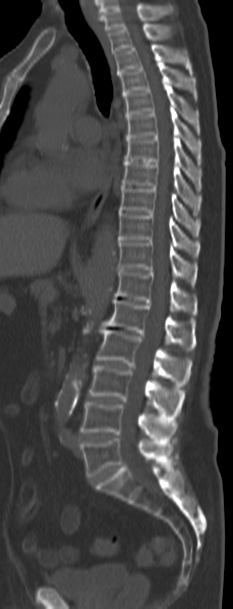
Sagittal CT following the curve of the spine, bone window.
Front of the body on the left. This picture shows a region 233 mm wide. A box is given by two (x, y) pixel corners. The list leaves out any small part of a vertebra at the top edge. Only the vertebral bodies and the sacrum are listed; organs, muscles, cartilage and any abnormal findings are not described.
Vertebral levels from the top down:
- C7: (98, 0)-(117, 11) (cut by the top edge)
- T1: (104, 11)-(122, 29)
- T2: (109, 30)-(131, 50)
- T3: (115, 51)-(140, 70)
- T4: (121, 72)-(147, 92)
- T5: (126, 93)-(153, 113)
- T6: (128, 114)-(156, 137)
- T7: (128, 141)-(158, 161)
- T8: (125, 165)-(157, 185)
- T9: (122, 189)-(155, 212)
- T10: (118, 216)-(152, 239)
- T11: (120, 243)-(152, 268)
- T12: (118, 272)-(152, 299)
- L1: (110, 300)-(147, 330)
- L2: (97, 330)-(138, 363)
- L3: (91, 366)-(130, 397)
- L4: (83, 402)-(122, 431)
- L5: (83, 439)-(121, 474)
- Sacrum and coccyx: (96, 462)-(206, 593)